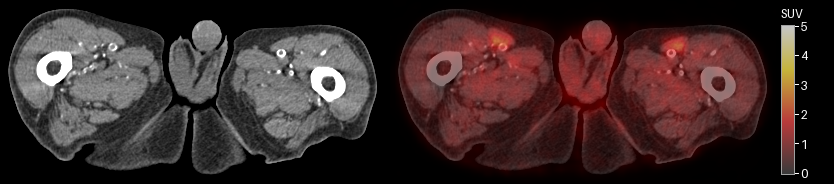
18F-FDG PET/CT, axial view; CT on the left, PET fused with CT on the right.
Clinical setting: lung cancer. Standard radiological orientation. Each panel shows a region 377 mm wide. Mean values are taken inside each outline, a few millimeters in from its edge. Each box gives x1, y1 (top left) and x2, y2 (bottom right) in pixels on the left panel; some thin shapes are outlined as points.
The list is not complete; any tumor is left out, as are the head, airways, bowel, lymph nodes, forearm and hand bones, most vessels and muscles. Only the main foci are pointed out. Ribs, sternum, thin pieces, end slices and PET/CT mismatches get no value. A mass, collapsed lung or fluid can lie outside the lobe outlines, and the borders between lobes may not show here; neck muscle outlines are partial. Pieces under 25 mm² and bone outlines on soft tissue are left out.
Upper thighs.
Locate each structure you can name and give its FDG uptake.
[{"structure": "right gluteus maximus", "location": "x1=57 y1=108 x2=90 y2=134", "uptake": "mean SUV 0.8"}, {"structure": "left femur", "location": "x1=311 y1=66 x2=345 y2=101", "uptake": "mean SUV 0.6"}, {"structure": "right femur", "location": "x1=36 y1=51 x2=71 y2=86", "uptake": "mean SUV 0.6"}]